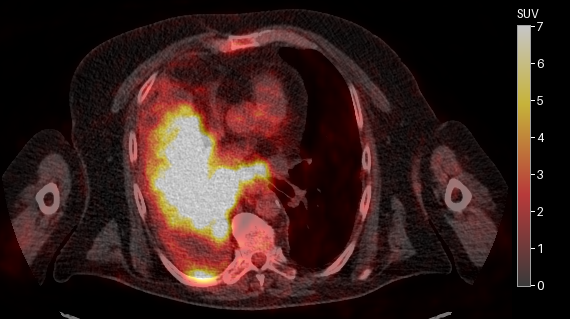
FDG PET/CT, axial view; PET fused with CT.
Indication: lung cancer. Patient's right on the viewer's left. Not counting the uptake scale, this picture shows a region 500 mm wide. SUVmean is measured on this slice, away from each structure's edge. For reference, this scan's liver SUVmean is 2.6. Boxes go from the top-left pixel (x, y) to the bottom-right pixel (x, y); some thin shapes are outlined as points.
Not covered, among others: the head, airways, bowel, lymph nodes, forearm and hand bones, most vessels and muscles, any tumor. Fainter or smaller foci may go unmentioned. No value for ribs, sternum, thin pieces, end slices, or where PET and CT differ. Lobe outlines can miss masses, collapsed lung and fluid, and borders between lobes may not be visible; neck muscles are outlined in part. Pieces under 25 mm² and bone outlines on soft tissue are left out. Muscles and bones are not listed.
Chest.
[{"structure": "left lower lobe", "location": "(278, 170) to (360, 266)", "uptake": "SUVmean 0.5, well below the liver"}, {"structure": "left upper lobe", "location": "(280, 48) to (359, 184)", "uptake": "SUVmean 0.5, well below the liver"}, {"structure": "right atrium", "location": "(209, 101) to (222, 120)"}, {"structure": "aorta", "location": "(226, 105) to (262, 133) and (255, 193) to (280, 218)", "uptake": "SUVmean 1.9, below the liver"}, {"structure": "main pulmonary artery", "location": "(246, 73) to (287, 121)", "uptake": "SUVmean 1.3, below the liver"}, {"structure": "pulmonary artery", "location": "(218, 148) to (245, 164)"}]
An area of increased uptake lies in the chest, right of the midline, covering (147, 104) to (270, 245); peak above SUV 7, the top of the scale. A focus of increased uptake lies in the chest, right of the midline, next to a right rib, at (185, 266) to (217, 282); peak above SUV 7, the top of the scale.